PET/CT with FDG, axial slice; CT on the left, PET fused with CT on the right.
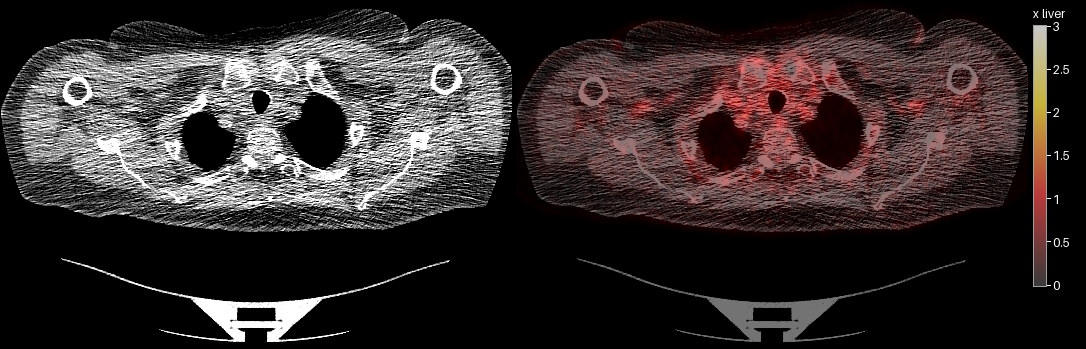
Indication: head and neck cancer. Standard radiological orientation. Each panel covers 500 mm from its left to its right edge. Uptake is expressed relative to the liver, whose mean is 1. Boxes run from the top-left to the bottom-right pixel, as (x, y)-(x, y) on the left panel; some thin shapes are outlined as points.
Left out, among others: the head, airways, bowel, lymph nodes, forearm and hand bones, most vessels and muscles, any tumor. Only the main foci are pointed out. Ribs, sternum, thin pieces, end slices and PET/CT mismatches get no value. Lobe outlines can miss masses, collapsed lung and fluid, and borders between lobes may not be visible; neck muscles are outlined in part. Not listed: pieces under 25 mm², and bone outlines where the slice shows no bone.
The slice passes through the thoracic inlet.
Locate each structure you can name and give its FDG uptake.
| Structure | Location | Uptake |
|---|---|---|
| left upper lobe | (287, 99)-(340, 164) | mean uptake 0.2 times the liver's |
| right upper lobe | (184, 117)-(231, 167) | mean uptake 0.2 times the liver's |
| left thyroid lobe | (270, 90)-(282, 110) | - |
| right thyroid lobe | (236, 93)-(251, 111) | - |
| left deep back muscles | (271, 172)-(302, 199) | mean uptake 0.3 times the liver's |
| right deep back muscles | (229, 172)-(262, 200) | mean uptake 0.4 times the liver's |
| left clavicle | (269, 58)-(299, 82) | mean uptake 0.6 times the liver's |
| right clavicle | (221, 59)-(250, 90) | mean uptake 0.6 times the liver's |
| left humerus | (430, 63)-(461, 95) | mean uptake 0.2 times the liver's |
| right humerus | (62, 76)-(91, 105) | mean uptake 0.2 times the liver's |
| left scapula | outline (426, 129) (429, 130) (426, 147) (414, 150) (409, 166) (399, 175) (409, 158) (411, 133) and (359, 191)-(374, 208) | mean uptake 0.3 times the liver's |
| right scapula | outline (101, 136) (116, 137) (125, 165) (145, 185) (124, 169) (115, 153) (107, 153) (99, 147) (97, 139) and (162, 190)-(185, 202) | mean uptake 0.3 times the liver's |
| sternum | (240, 58)-(257, 72) and (263, 54)-(275, 69) | - |
| vertebrae (parts of two levels) | (248, 127)-(280, 151) and (243, 155)-(253, 162) and (274, 155)-(284, 163) and (246, 161)-(255, 166) and (281, 164)-(297, 177) and (232, 165)-(247, 177) | mean uptake 0.6 times the liver's |
| right ribs | (183, 95)-(205, 116) and (166, 142)-(180, 158) and (196, 169)-(228, 185) | - |
| left ribs | (307, 61)-(336, 99) and (349, 126)-(362, 144) and outline (293, 159) (321, 171) (346, 169) (334, 179) (317, 178) (305, 170) (298, 170) | - |